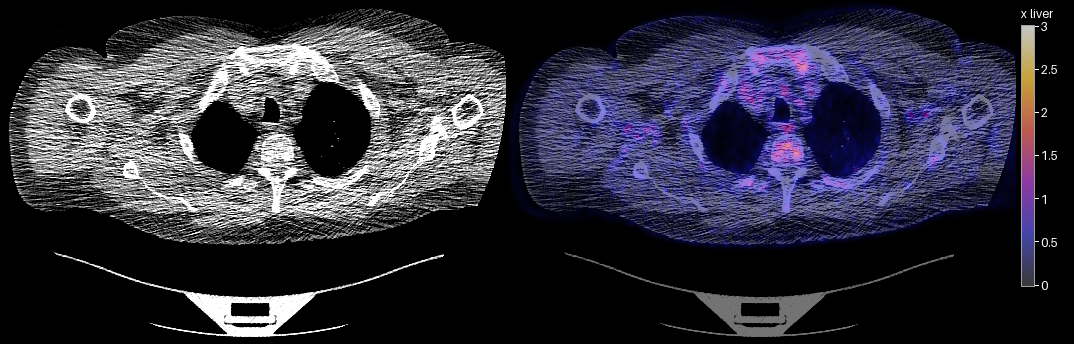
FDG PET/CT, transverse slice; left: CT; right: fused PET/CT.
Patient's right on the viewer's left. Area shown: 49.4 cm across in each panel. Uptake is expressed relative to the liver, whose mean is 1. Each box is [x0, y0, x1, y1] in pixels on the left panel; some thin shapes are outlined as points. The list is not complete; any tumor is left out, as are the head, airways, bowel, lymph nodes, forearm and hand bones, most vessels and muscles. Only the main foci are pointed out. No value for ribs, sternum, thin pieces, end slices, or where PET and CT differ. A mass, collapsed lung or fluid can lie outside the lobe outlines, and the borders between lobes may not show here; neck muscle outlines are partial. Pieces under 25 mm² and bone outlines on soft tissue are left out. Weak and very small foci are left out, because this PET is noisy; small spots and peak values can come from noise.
Level of the thoracic inlet.
Anatomy and uptake:
Left lower lobe: [312, 168, 335, 174]
Left upper lobe: [295, 86, 366, 170]; mean uptake 0.2 times the liver's
Right upper lobe: [195, 106, 254, 171]; mean uptake 0.1 times the liver's
Left deep back muscles: [283, 181, 313, 211]; mean uptake 0.3 times the liver's
Right deep back muscles: [240, 178, 272, 209]; mean uptake 0.4 times the liver's
Left clavicle: [288, 62, 299, 73]
Right clavicle: [237, 63, 248, 74]
Left humerus: [451, 95, 483, 130] and [444, 128, 450, 138]; mean uptake 0.3 times the liver's
Right humerus: [65, 94, 95, 123]; mean uptake 0.3 times the liver's
Left scapula: [413, 117, 446, 167] and [368, 193, 384, 205] and [389, 178, 405, 193]; mean uptake 0.4 times the liver's
Right scapula: [122, 161, 140, 179] and [154, 191, 194, 209]
Sternum: [239, 44, 300, 67]
Vertebra: [261, 135, 293, 160] and outline 259,169 279,177 287,170 295,169 285,180 276,211 273,210 273,187; mean uptake 1.2 times the liver's
Right ribs: [201, 71, 226, 111] and [180, 134, 193, 158] and [232, 178, 241, 185]
Left ribs: [314, 57, 338, 82] and [359, 85, 379, 116] and outline 363,168 365,171 347,185 330,187 314,181 316,178 344,180